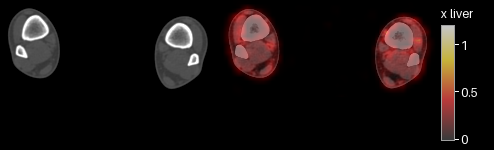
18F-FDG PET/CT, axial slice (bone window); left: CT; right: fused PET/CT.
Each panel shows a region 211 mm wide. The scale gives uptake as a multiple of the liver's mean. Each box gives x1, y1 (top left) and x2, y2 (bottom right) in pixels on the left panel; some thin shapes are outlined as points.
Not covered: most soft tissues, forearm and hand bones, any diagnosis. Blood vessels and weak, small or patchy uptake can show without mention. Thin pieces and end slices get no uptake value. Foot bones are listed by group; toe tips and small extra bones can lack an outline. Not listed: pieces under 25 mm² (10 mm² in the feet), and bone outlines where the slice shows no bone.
The slice passes through the lower legs.
On this slice:
Left fibula: x1=187 y1=53 x2=199 y2=66
Right fibula: x1=15 y1=45 x2=27 y2=58
Left tibia: x1=164 y1=22 x2=193 y2=49; mean uptake 0.1 times the liver's
Right tibia: x1=21 y1=14 x2=49 y2=41; mean uptake 0.1 times the liver's